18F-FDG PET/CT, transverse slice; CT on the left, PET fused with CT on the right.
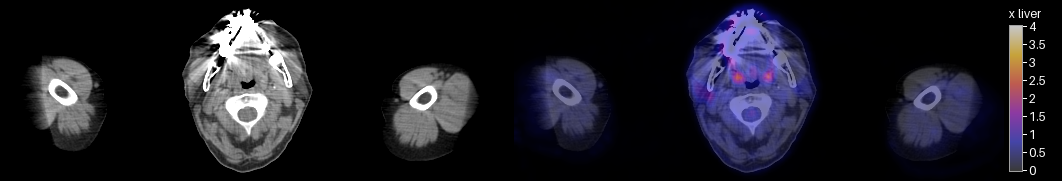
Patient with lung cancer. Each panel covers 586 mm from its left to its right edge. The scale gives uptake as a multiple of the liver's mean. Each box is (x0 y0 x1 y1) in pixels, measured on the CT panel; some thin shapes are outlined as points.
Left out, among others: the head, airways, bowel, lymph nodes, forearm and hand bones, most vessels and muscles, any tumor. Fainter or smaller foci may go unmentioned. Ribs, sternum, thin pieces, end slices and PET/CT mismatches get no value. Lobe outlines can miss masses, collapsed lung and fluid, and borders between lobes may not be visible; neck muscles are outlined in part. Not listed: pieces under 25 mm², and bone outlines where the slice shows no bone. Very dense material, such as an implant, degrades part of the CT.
Level of the upper cervical spine.
Structures:
- Left humerus: (410 86 436 109); mean uptake 0.4 times the liver's
- Right humerus: (49 79 76 104); mean uptake 0.3 times the liver's
- Cervical vertebra: (227 94 266 134); mean uptake 0.5 times the liver's
There is a focus of increased uptake at the level of the upper neck, right of the midline, in front of the spine (peak uptake 2.4 times the liver's mean), at (229 72 239 82). There is a focus of increased uptake at the level of the upper neck, left of the midline, in front of the spine (peak uptake 2.1 times the liver's mean), at (259 70 268 80). A focus of increased uptake lies at the level of the upper neck, right of the midline, in front of the spine, at (225 59 229 65); peak uptake 1.5 times the liver's mean.